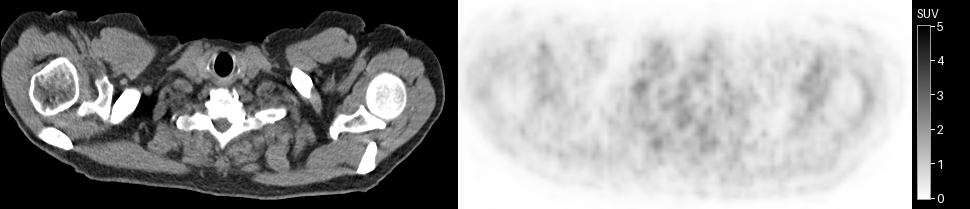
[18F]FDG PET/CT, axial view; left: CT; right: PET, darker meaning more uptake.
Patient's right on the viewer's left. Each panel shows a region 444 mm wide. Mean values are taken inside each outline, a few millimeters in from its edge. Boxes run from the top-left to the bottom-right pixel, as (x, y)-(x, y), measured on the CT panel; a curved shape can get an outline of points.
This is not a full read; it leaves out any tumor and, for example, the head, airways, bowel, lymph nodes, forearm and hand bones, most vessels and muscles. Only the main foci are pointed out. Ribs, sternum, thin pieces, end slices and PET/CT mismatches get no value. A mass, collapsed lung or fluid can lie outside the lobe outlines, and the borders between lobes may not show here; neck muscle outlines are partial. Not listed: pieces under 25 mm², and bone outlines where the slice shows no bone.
Level of the thoracic inlet.
[{"structure": "left thyroid lobe", "location": "(238, 60)-(246, 76)"}, {"structure": "right thyroid lobe", "location": "(198, 58)-(208, 78)"}, {"structure": "left deep back muscles", "location": "(229, 135)-(259, 167)", "uptake": "SUVmean 1.3"}, {"structure": "right deep back muscles", "location": "(181, 132)-(213, 162)", "uptake": "SUVmean 1.4"}, {"structure": "left clavicle", "location": "(291, 68)-(312, 99)", "uptake": "SUVmean 0.6"}, {"structure": "right clavicle", "location": "(109, 88)-(138, 123)", "uptake": "SUVmean 0.7"}, {"structure": "left humerus", "location": "(364, 72)-(406, 121)", "uptake": "SUVmean 0.5"}, {"structure": "right humerus", "location": "(30, 57)-(79, 114)", "uptake": "SUVmean 0.6"}, {"structure": "left scapula", "location": "(330, 104)-(386, 142) and (357, 140)-(376, 173)", "uptake": "SUVmean 0.9"}, {"structure": "right scapula", "location": "(73, 79)-(112, 123) and (39, 127)-(71, 149)", "uptake": "SUVmean 0.8"}, {"structure": "vertebrae (parts of two levels)", "location": "(206, 89)-(240, 116) and outline (238, 111) (244, 118) (257, 115) (265, 122) (262, 127) (240, 131) (222, 147) (208, 128) (184, 130) (177, 125) (178, 118) (183, 115) (193, 117) (200, 114) (211, 121) (215, 131) (223, 134) (234, 123) (229, 117)", "uptake": "SUVmean 1.5"}, {"structure": "left rib", "location": "(260, 109)-(284, 121)"}]